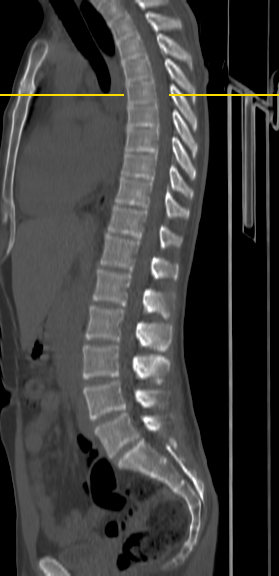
Sagittal CT along the spine; the yellow line, broken over the vertebra, marks the level of the next picture.
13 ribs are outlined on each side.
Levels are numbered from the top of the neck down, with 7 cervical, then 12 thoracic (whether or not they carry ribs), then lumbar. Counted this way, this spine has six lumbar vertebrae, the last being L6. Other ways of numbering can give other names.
The slice is at T7.
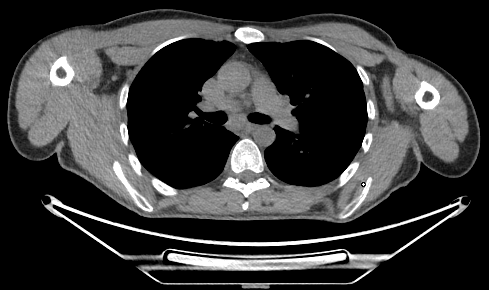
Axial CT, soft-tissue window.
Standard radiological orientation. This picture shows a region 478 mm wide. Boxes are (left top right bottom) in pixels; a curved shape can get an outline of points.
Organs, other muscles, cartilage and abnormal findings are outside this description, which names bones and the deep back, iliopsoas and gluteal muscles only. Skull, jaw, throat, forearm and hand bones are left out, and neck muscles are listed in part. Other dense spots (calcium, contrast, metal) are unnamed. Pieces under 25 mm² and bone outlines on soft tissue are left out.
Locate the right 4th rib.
At (120 88 127 109).
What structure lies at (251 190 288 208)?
Left deep back muscles.
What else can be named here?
Right humerus: (50 57 73 85)
Left 3rd rib: (314 39 334 50)
Part of T6: (242 202 247 208)
Left 5th rib: (367 103 374 119)
Left 4th rib: (358 69 368 84)
Right 5th rib: (121 125 127 145)
Sternum: (235 28 263 42)
Left 7th rib: (338 165 356 186)
T7 vertebra: (231 140 262 172) and (224 179 268 195)
Left 6th rib: (362 136 370 152)
Right scapula: outline 114,162 119,164 128,182 150,205 150,210 142,208 137,203 114,170
Right 3rd rib: (151 38 179 54)
Right 6th rib: (130 156 140 175)
Right 7th rib: (154 181 176 194)
Left scapula: (342 178 370 216)
Right deep back muscles: (201 189 241 209)
Left humerus: (415 81 439 108)